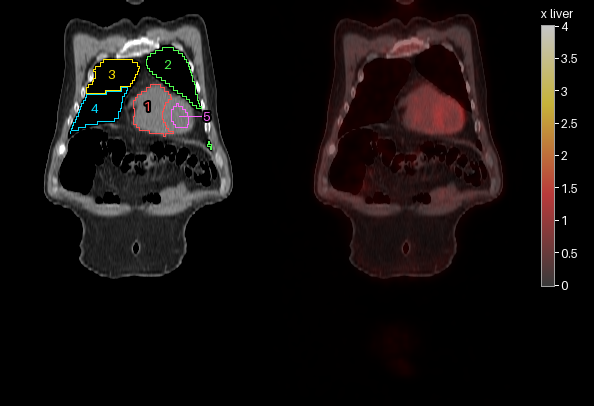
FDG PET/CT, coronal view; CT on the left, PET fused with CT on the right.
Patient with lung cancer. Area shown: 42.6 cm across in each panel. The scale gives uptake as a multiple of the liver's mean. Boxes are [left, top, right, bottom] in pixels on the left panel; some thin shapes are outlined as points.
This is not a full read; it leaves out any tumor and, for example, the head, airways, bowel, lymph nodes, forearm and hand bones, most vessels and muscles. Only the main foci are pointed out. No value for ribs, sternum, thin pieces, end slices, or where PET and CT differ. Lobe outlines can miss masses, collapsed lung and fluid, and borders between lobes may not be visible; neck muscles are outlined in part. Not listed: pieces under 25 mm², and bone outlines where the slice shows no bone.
The plane lies in the front part of the trunk.
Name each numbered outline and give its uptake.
1: right ventricle, mean uptake 0.7 times the liver's
2: left upper lobe, mean uptake 0.2 times the liver's
3: right upper lobe, mean uptake 0.2 times the liver's
4: right middle lobe, mean uptake 0.2 times the liver's
5: left ventricle, mean uptake 0.7 times the liver's
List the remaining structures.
Myocardium: [163, 97, 193, 133]
Sternum: [119, 37, 155, 55]
Right rib: [75, 103, 77, 108]
Left ribs: [196, 81, 199, 93] and [201, 100, 203, 108]